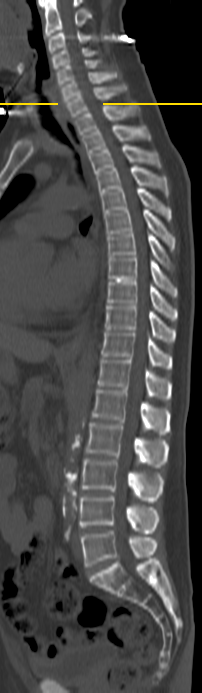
The yellow line on this side view shows where the following axial slice lies.
The line runs through the body of C7.
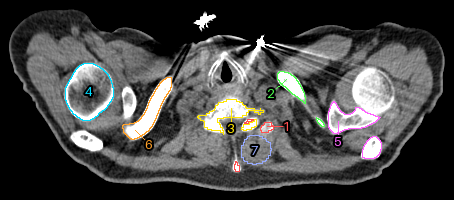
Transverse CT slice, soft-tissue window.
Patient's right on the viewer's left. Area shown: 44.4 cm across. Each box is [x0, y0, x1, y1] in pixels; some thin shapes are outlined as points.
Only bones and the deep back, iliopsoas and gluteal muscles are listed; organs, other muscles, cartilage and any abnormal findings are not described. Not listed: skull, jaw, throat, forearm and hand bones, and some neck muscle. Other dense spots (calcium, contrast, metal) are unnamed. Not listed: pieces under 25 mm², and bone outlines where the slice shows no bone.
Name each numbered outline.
1: T1 vertebra
2: left clavicle
3: C7 vertebra
4: right humerus
5: left scapula
6: right clavicle
7: left deep back muscles (part)
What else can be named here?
Left humerus: [352, 68, 394, 116]
Right scapula: [71, 130, 101, 150] and [114, 88, 135, 123]
Right deep back muscles (part): [192, 135, 225, 161]